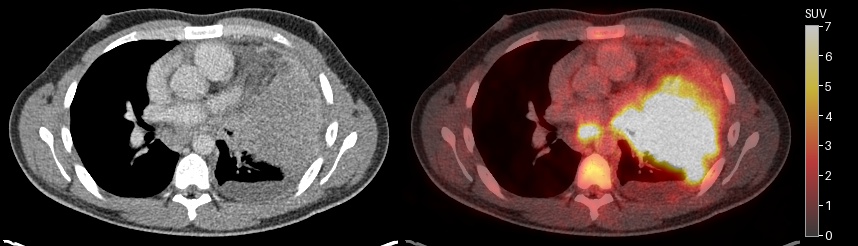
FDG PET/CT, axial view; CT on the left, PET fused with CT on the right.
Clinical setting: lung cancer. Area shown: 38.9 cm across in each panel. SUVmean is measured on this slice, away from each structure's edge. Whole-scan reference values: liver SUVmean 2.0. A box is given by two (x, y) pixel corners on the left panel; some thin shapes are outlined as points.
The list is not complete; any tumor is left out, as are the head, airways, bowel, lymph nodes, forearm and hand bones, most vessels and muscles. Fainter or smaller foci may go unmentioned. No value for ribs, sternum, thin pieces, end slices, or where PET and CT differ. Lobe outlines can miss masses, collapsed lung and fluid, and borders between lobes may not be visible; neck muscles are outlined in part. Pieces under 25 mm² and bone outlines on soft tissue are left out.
Thoracic level.
| Structure | Location | Uptake |
|---|---|---|
| lower lobe of the left lung | (216, 141)-(276, 185) | - |
| lower lobe of the right lung | (82, 135)-(178, 197) | mean SUV 0.5, well below the liver |
| middle lobe of the right lung | (71, 47)-(153, 141) | mean SUV 0.4, well below the liver |
| upper lobe of the right lung | (114, 41)-(175, 60) and (72, 133)-(98, 157) | - |
| left atrium | (169, 102)-(202, 124) | mean SUV 1.9, similar to the liver |
| right atrium | (146, 59)-(168, 97) | mean SUV 1.1, below the liver |
| right ventricle | (189, 42)-(233, 77) | mean SUV 1.8, similar to the liver |
| aorta | (169, 67)-(205, 98) and (192, 135)-(215, 154) | mean SUV 1.6, below the liver |
| left paraspinal muscles | (197, 205)-(238, 224) | mean SUV 1.0 |
| right paraspinal muscles | (148, 204)-(187, 223) | mean SUV 1.0 |
| left scapula | (321, 133)-(356, 183) | - |
| right scapula | (40, 127)-(69, 179) | - |
| sternum | (184, 25)-(222, 39) | - |
| vertebra | (176, 155)-(207, 187) and outline (177, 195) (186, 199) (198, 199) (207, 195) (210, 200) (196, 206) (193, 210) (195, 215) (189, 217) (189, 208) (181, 201) (172, 200) | mean SUV 4.2 |
| right ribs | (103, 33)-(136, 52) and (65, 84)-(74, 106) and (62, 128)-(71, 152) and (77, 167)-(101, 198) | - |
| left ribs | (274, 35)-(288, 44) and (320, 75)-(332, 103) and (326, 124)-(336, 146) and (296, 159)-(321, 195) | - |
Increased uptake in the chest, left of the midline, next to the lower lobe of the left lung covers (173, 72)-(319, 187) (peak above the display maximum of SUV 7). Focal uptake in the chest, near the midline, next to the spine, at (203, 159)-(210, 185): SUV up to 3.6 here. Uptake next to a vertebra can come from degenerative change or muscle, though infection, inflammation or a tumor can look alike.